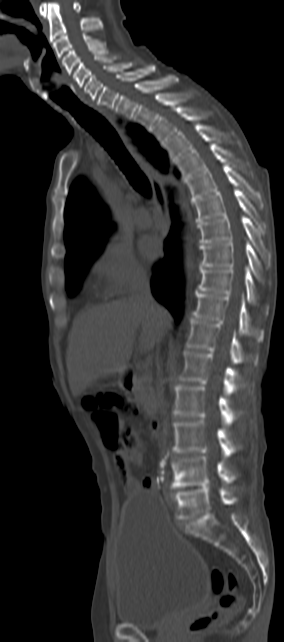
CT, curved sagittal reformat along the spine, bone window.
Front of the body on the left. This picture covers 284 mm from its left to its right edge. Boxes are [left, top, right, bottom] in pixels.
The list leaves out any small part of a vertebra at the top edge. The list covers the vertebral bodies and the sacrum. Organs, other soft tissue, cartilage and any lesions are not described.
C1 at [39, 3, 45, 17] (anterior arch). The C2 vertebra is at [48, 3, 64, 41] (body and dens). C3 at [55, 37, 69, 52]. C4: [62, 52, 76, 70]. C5 at [74, 67, 87, 82]. C6 at [85, 79, 100, 94]. C7 at [99, 90, 115, 106]. T1 at [117, 99, 136, 117]. The T2 vertebra is at [135, 109, 154, 126]. T3 at [153, 120, 172, 140]. The T4 vertebra is at [163, 134, 189, 157]. T5 at [177, 152, 203, 176]. The T6 vertebra is at [187, 173, 215, 197]. T7 at [196, 195, 224, 218]. T8 at [200, 219, 230, 242]. T9: [204, 243, 233, 266]. T10: [201, 270, 231, 293]. T11 at [196, 294, 227, 320]. The T12 vertebra is at [187, 322, 220, 349]. The L1 vertebra is at [182, 354, 212, 380]. The L2 vertebra is at [176, 386, 204, 416]. L3: [176, 423, 204, 452]. L4 at [174, 456, 206, 485]. The L5 vertebra is at [177, 488, 209, 518]. The sacrum and coccyx are at [184, 510, 267, 632].